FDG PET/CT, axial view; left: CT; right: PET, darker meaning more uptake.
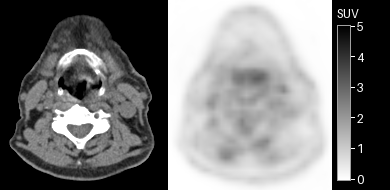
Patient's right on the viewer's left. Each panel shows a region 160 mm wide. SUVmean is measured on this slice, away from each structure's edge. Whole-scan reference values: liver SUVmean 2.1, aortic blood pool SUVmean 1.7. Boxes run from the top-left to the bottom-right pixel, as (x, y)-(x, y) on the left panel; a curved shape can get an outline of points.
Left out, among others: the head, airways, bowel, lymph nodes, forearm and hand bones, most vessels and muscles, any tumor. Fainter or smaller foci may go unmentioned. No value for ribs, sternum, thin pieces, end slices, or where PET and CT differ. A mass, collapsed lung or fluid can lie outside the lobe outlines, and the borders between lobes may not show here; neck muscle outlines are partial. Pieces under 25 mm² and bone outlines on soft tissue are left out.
Middle of the neck.
The cervical vertebra is at (52, 105)-(109, 148), SUVmean 1.7.